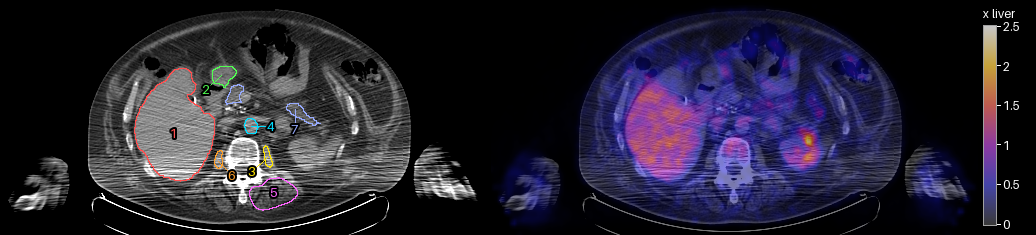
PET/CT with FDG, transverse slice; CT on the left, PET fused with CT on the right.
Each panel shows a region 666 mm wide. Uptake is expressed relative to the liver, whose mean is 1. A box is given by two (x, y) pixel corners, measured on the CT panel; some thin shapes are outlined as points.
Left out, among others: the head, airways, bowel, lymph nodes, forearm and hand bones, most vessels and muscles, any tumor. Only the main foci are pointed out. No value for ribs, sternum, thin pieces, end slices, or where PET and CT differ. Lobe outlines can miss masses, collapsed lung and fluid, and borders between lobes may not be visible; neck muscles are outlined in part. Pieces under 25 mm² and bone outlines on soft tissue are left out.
Abdomen.
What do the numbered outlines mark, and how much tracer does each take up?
1: liver, here 1.1 times the whole liver's mean
2: stomach with its contents, about 0.3 x liver
3: left psoas muscle
4: aorta, about 0.7 x liver
5: left paraspinal muscles, about 0.3 x liver
6: right psoas muscle
7: pancreas, about 0.5 x liver
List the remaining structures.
Left kidney: (289, 136)-(322, 168); about 0.9 x liver
IVC: (219, 117)-(234, 126)
Right paraspinal muscles: (190, 183)-(236, 211); about 0.3 x liver
Vertebrae (parts of two levels): (223, 138)-(272, 183) and outline (234, 175) (239, 176) (238, 179) (241, 182) (246, 179) (245, 176) (247, 175) (251, 175) (254, 180) (254, 182) (248, 183) (243, 189) (246, 197) (244, 202) (239, 200) (239, 194) (241, 192) (240, 186) (237, 183) (230, 183); about 0.8 x liver
Right ribs: (127, 135)-(131, 148) and (145, 163)-(150, 172)
On PET there is increased uptake at (315, 138)-(319, 142), in or next to the left kidney (up to 2.2 x liver).